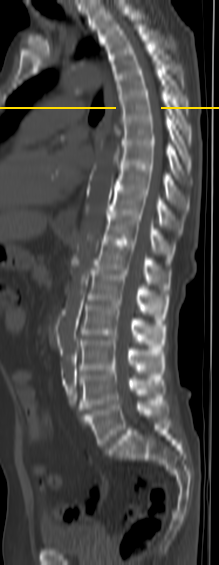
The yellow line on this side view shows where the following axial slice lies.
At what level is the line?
The line crosses the T6 vertebral body.
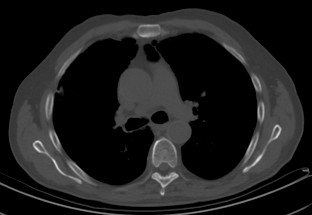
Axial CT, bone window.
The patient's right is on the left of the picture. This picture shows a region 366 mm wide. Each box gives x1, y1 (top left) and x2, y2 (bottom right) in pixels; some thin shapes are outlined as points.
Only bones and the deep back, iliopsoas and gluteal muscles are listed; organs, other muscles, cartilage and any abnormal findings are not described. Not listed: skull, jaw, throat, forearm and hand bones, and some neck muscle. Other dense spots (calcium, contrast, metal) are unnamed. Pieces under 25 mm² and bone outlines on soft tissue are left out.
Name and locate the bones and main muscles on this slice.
On this slice:
- Part of T5: x1=160 y1=188 x2=164 y2=194
- T6: x1=152 y1=138 x2=176 y2=167 and x1=151 y1=173 x2=177 y2=187
- Left rib 3: x1=224 y1=44 x2=245 y2=63
- Left rib 4: x1=252 y1=76 x2=261 y2=92
- Left rib 5: x1=257 y1=103 x2=263 y2=123
- Left rib 6: x1=243 y1=135 x2=257 y2=163
- Right rib 3: x1=56 y1=51 x2=79 y2=78
- Right rib 4: x1=46 y1=95 x2=52 y2=119
- Right rib 5: x1=50 y1=132 x2=60 y2=152
- Right rib 6: x1=69 y1=162 x2=94 y2=184
- Sternum: x1=135 y1=24 x2=163 y2=38
- Left scapula: outline 275,125 278,125 281,129 278,136 269,142 260,159 248,170 243,172 243,169 250,165 261,152
- Right scapula: outline 36,140 42,143 64,173 77,177 81,183 59,172 46,154 37,151 33,146
- Left paraspinal muscles: x1=168 y1=181 x2=193 y2=194
- Right paraspinal muscles: x1=137 y1=182 x2=159 y2=194